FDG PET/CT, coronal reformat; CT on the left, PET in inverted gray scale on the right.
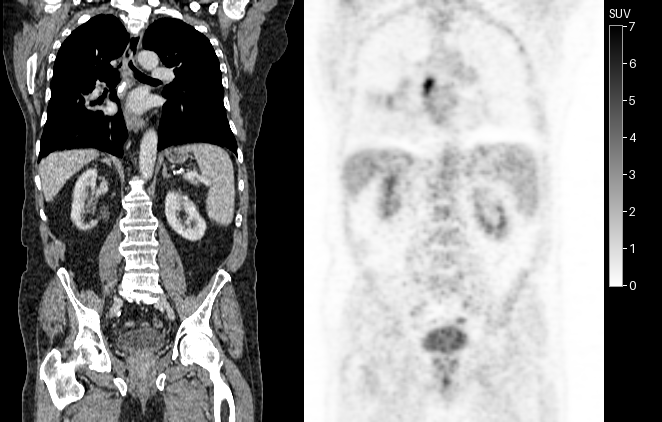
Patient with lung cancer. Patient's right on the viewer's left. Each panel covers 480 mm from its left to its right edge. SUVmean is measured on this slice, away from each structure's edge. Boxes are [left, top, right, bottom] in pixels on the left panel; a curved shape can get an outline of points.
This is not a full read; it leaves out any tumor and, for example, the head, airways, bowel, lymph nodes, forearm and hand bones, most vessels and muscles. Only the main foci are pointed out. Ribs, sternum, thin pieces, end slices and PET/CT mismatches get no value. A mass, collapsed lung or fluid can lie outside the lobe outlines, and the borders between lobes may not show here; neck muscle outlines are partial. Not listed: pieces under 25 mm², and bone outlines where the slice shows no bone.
The plane lies in the middle of the trunk.
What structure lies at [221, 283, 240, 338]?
Left gluteus medius, SUVmean 0.8.
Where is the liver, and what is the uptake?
At [39, 150, 98, 202]; SUVmean 2.1.
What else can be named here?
Right clavicle: [87, 0, 91, 1]
Right gluteus medius: [39, 278, 64, 353]; SUVmean 0.7
Aorta: [139, 129, 156, 181] and [138, 51, 158, 68]; SUVmean 1.7
Right upper lobe: [51, 15, 128, 82]; SUVmean 0.4
Right adrenal gland: [102, 158, 109, 166]
Left iliac vein: [157, 294, 175, 320]; SUVmean 1.6
Right humerus: [43, 0, 61, 3]
Pancreas: [185, 178, 198, 185]
Left ilium and acetabulum: outline 220,268 228,274 229,280 223,283 212,300 207,321 211,335 204,337 194,333 185,338 180,348 179,346 177,347 177,355 173,359 173,347 180,324 194,313 209,295 213,288 216,272; SUVmean 1.2
Urinary bladder: [118, 328, 163, 350]; peak SUV 4.9 in this picture
Right inferior pubic (ischiopubic) ramus and ischium: [115, 377, 126, 395]; SUVmean 1.2
Right gluteus minimus: [57, 298, 78, 350]; SUVmean 0.8
Right kidney: [70, 169, 97, 230]; SUVmean 2.3
Left lower lobe: [157, 79, 236, 155]; SUVmean 0.3
Right ilium and acetabulum: outline 59,268 64,268 67,272 69,286 76,299 97,313 98,331 108,354 109,370 96,370 93,368 94,354 92,351 89,348 80,348 74,342 79,331 79,321 77,320 74,306 57,275; SUVmean 1.0
Right femur: [40, 345, 97, 410]; SUVmean 0.9
Right psoas: [99, 216, 120, 290]; SUVmean 0.9
Left atrium: [127, 92, 146, 113]; SUVmean 1.6
Left scapula: [209, 4, 216, 12]
Right lower lobe: [38, 73, 126, 160] and [110, 92, 117, 102] and [90, 101, 95, 104]; SUVmean 0.5
Right iliac vein: [109, 298, 121, 316]
Vertebrae (parts of 8 levels): [121, 0, 132, 1] and [148, 0, 158, 3] and [110, 0, 150, 22] and [127, 21, 142, 31] and [127, 182, 147, 200] and [124, 203, 151, 222] and [123, 227, 155, 245] and [124, 249, 158, 269] and [122, 274, 159, 292]; SUVmean 1.7
Portal and splenic vein: [184, 173, 208, 183]
Left clavicle: [190, 2, 198, 10]
Right iliopsoas: [75, 291, 102, 310]; SUVmean 0.6
Left iliopsoas: outline 159,223 161,223 172,247 175,249 184,279 185,296 198,293 214,274 210,292 186,318 179,316 161,277 161,266 157,256 160,247 159,238 157,237 and [208, 373, 211, 378]; SUVmean 0.8
Left ribs: [155, 8, 181, 18] and [195, 26, 206, 31] and [210, 39, 217, 44] and [216, 51, 222, 57] and [220, 64, 225, 72] and [221, 79, 227, 87] and [223, 98, 229, 112] and [229, 122, 236, 134] and [237, 150, 241, 162] and [239, 180, 242, 190] and [235, 214, 241, 226]
Left gluteus minimus: [211, 296, 226, 342]; SUVmean 0.8
Pulmonary artery: [151, 68, 173, 80]; SUVmean 1.6
Left humerus: [223, 0, 248, 20]; SUVmean 1.1
Right scapula: [27, 54, 35, 93] and [45, 4, 59, 12] and [73, 0, 79, 5]; SUVmean 1.1
Spleen: [185, 144, 234, 224]; SUVmean 1.7
Sacrum: [122, 291, 154, 303]; SUVmean 1.1
Left adrenal gland: [162, 163, 169, 179]
Left femur: [180, 332, 234, 421]; SUVmean 0.7
Left inferior pubic (ischiopubic) ramus: [155, 373, 164, 389]; SUVmean 0.9
Right ribs: [77, 15, 88, 23] and [121, 15, 126, 22] and [62, 30, 69, 35] and [53, 41, 59, 48] and [49, 54, 54, 61] and [47, 69, 51, 80] and [45, 88, 50, 102] and [41, 113, 46, 125] and [35, 141, 39, 155] and [35, 176, 39, 188] and [40, 210, 45, 218]
Left kidney: [165, 191, 204, 241]; SUVmean 2.0
Stomach: [164, 146, 189, 164]; SUVmean 1.8
Left upper lobe: [143, 19, 220, 97]; SUVmean 0.4
On PET there is increased uptake at [126, 334, 131, 342], [137, 330, 146, 335] and [151, 332, 158, 342], in or next to the urinary bladder (highest among them: peak SUV 4.9 in this picture). Increased uptake in or close to the right kidney lies at [84, 178, 88, 188]; peak SUV 4.4 in this picture.
Focal uptake in the chest, near the midline, at [118, 77, 130, 93]: peak above SUV 7, the top of the scale.